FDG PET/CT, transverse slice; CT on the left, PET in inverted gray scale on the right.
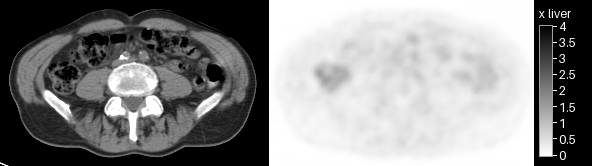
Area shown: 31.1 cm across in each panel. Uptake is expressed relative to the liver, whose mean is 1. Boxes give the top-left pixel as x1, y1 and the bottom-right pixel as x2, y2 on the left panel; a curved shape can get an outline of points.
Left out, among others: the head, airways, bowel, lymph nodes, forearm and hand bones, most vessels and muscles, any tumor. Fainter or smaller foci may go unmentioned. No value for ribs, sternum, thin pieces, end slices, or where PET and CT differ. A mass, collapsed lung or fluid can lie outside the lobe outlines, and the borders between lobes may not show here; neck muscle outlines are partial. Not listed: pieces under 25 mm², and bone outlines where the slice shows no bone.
Lower abdomen, at the iliac crests.
| Structure | Location | Uptake |
|---|---|---|
| left common iliac artery | x1=139 y1=51 x2=147 y2=60 | - |
| right common iliac artery | x1=120 y1=52 x2=128 y2=59 | - |
| right common iliac vein | x1=114 y1=59 x2=120 y2=65 | - |
| left deep back muscles | x1=141 y1=111 x2=190 y2=149 | mean uptake 0.4 times the liver's |
| right deep back muscles | x1=77 y1=113 x2=127 y2=149 | mean uptake 0.3 times the liver's |
| left psoas | x1=157 y1=67 x2=189 y2=95 | mean uptake 0.4 times the liver's |
| right psoas | x1=77 y1=69 x2=107 y2=98 | mean uptake 0.3 times the liver's |
| left ilium | x1=196 y1=93 x2=223 y2=116 | - |
| right ilium | x1=43 y1=91 x2=70 y2=119 | - |
| vertebrae (parts of two levels) | x1=109 y1=63 x2=156 y2=90 and x1=126 y1=90 x2=141 y2=94 and x1=146 y1=96 x2=162 y2=114 and x1=105 y1=97 x2=120 y2=114 and x1=110 y1=105 x2=124 y2=115 and x1=142 y1=105 x2=157 y2=115 and x1=129 y1=112 x2=136 y2=140 | - |